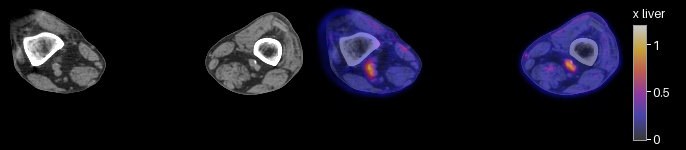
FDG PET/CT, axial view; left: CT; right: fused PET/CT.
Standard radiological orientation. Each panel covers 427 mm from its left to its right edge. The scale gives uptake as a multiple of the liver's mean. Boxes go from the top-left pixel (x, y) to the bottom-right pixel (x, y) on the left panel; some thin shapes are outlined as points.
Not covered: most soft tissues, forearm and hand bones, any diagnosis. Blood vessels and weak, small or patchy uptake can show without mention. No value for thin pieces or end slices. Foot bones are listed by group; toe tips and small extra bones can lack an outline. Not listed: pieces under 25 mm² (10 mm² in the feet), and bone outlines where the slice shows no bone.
Thighs.
Anatomy and uptake:
Left femur: (253, 38) to (281, 65); mean uptake 0.1 times the liver's
Right femur: (23, 32) to (63, 65); mean uptake 0.1 times the liver's